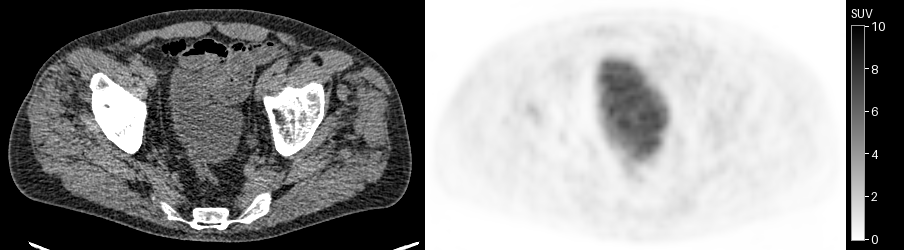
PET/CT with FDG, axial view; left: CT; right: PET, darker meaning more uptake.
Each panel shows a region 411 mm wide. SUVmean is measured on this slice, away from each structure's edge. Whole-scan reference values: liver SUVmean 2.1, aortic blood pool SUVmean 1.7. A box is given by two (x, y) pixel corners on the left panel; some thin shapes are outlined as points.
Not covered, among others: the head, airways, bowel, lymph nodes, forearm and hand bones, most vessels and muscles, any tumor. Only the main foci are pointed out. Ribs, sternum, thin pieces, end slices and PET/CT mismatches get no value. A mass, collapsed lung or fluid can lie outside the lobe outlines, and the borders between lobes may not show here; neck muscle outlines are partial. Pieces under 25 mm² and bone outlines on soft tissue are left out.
Pelvic level.
Structures:
- Left external iliac or femoral artery: (272, 59)-(288, 72)
- Right external iliac or femoral artery: (129, 59)-(142, 72)
- Left external iliac or femoral vein: (256, 68)-(273, 98)
- Right iliac or femoral vein: (140, 66)-(156, 85)
- Left gluteus maximus: (269, 157)-(381, 221); SUVmean about 0.6
- Right gluteus maximus: outline (43, 153) (68, 157) (104, 171) (150, 200) (162, 214) (162, 221) (149, 221) (74, 192) (43, 166); SUVmean about 0.6
- Left gluteus medius: outline (366, 88) (375, 88) (384, 105) (384, 135) (373, 148) (375, 158) (336, 162) (310, 172) (294, 173) (300, 163) (338, 142) (353, 129) (359, 94); SUVmean about 0.7
- Right gluteus medius: (31, 83)-(90, 156) and (102, 159)-(124, 172); SUVmean about 0.7
- Left gluteus minimus: outline (342, 85) (350, 91) (347, 116) (332, 135) (311, 149) (311, 143) (336, 104) (337, 91); SUVmean about 0.8
- Right gluteus minimus: outline (66, 79) (70, 80) (74, 95) (110, 145) (92, 138) (69, 109) (62, 95) (62, 82); SUVmean about 0.8
- Left iliopsoas: (274, 54)-(345, 87); SUVmean about 0.7
- Right iliopsoas: (75, 51)-(142, 96); SUVmean about 0.8
- Left ilium and acetabulum: (263, 83)-(324, 155); SUVmean about 1.1
- Right hip bone: (91, 73)-(145, 153); SUVmean about 0.9
- Sacrum: outline (262, 194) (267, 197) (267, 212) (250, 222) (229, 222) (224, 229) (217, 229) (211, 222) (205, 225) (208, 227) (196, 229) (181, 219) (169, 219) (162, 209) (164, 202) (183, 220) (190, 222) (196, 208) (225, 208) (228, 219) (236, 220); SUVmean about 1.0
There is also increased uptake at (174, 60)-(242, 159) (peak SUV 7.3 in this picture).